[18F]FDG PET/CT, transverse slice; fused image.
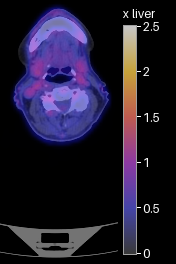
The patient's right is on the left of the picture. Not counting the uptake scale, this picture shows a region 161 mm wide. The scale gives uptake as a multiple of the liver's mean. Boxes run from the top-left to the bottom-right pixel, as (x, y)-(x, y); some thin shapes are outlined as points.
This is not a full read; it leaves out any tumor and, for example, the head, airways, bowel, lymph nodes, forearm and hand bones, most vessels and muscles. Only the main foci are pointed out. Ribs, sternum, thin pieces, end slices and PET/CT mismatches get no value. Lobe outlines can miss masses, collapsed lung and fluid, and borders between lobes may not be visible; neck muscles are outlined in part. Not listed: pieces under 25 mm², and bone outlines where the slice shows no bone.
Level of the middle cervical spine.
Cervical vertebrae (parts of two levels), (41, 86)-(84, 110) and (69, 100)-(85, 111), mean uptake 0.6 times the liver's.